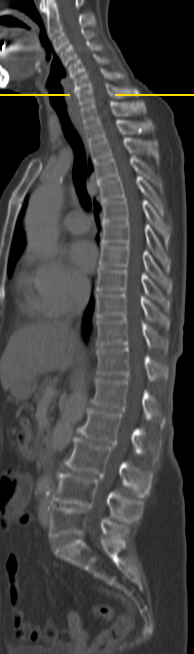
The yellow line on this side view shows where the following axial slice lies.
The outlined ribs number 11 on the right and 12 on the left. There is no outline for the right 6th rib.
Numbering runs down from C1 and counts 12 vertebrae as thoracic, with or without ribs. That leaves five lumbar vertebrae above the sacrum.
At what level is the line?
Level: C7.
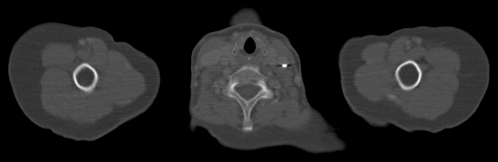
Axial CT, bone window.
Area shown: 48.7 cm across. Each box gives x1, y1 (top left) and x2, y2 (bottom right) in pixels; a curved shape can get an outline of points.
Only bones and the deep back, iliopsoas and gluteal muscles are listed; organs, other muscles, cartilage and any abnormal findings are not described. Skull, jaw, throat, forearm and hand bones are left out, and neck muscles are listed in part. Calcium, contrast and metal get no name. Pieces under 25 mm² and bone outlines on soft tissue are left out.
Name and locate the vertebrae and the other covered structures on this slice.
On this slice:
C7 vertebra: outline 243,67 256,67 263,76 279,83 279,87 274,87 270,80 264,79 265,86 273,95 254,103 250,110 250,130 243,129 245,114 237,99 225,95 220,89 217,92 214,86 217,80 228,83 229,76
Left humerus: x1=395 y1=59 x2=421 y2=91
Right humerus: x1=73 y1=62 x2=98 y2=93
Left scapula: x1=389 y1=95 x2=396 y2=99
Left deep back muscles (part): x1=254 y1=103 x2=279 y2=123
Right deep back muscles (part): x1=214 y1=99 x2=237 y2=119